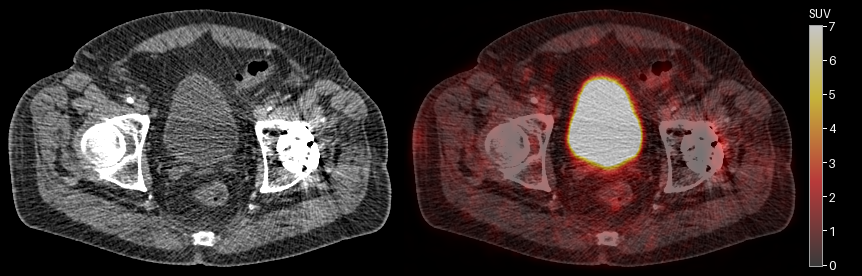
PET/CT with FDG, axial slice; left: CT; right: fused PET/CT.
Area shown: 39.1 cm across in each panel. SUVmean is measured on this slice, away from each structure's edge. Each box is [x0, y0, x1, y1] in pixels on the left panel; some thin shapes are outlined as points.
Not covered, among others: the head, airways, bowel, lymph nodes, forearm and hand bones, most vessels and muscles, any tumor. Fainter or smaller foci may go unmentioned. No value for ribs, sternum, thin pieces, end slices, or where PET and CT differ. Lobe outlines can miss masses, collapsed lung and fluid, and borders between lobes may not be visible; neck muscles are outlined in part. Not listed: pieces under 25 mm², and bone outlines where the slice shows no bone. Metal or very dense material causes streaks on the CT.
Pelvis.
Anatomy and uptake:
- Bladder: [163, 74, 237, 158]; peak above the display maximum of SUV 7
- Left external iliac or femoral artery: [266, 100, 275, 109]
- Right external iliac or femoral artery: [125, 95, 132, 102]
- Left external iliac or femoral vein: [253, 106, 266, 119]
- Right external iliac or femoral vein: [133, 98, 148, 112]
- Left gluteus maximus: [222, 190, 358, 249]; mean SUV 0.7
- Right gluteus maximus: [42, 181, 177, 248]; mean SUV 0.6
- Left gluteus medius: [330, 163, 360, 189]; mean SUV 0.8
- Right gluteus medius: [36, 126, 68, 180]; mean SUV 0.8
- Right gluteus minimus: outline 62,137 66,138 72,160 88,170 94,179 79,176 62,166 59,160
- Left iliopsoas muscle: outline 313,89 322,94 311,108 303,109 294,116 276,116 276,110 294,106; mean SUV 0.7
- Right iliopsoas muscle: [84, 86, 124, 114]; mean SUV 0.8
- Left pelvic bone: [256, 119, 318, 193]; mean SUV 0.5
- Right pelvic bone around the acetabulum: [98, 114, 149, 191]; mean SUV 0.9
- Coccyx or lowest sacrum: [191, 232, 213, 245]
- Left femur: [290, 140, 306, 158]
- Right femur: [79, 122, 126, 166]; mean SUV 0.5